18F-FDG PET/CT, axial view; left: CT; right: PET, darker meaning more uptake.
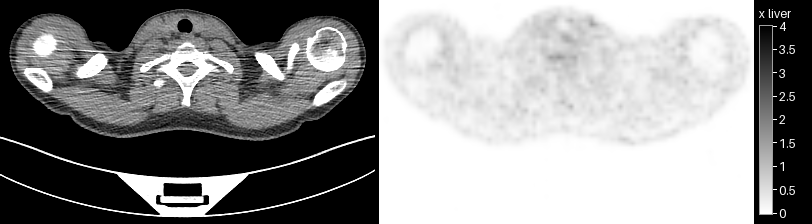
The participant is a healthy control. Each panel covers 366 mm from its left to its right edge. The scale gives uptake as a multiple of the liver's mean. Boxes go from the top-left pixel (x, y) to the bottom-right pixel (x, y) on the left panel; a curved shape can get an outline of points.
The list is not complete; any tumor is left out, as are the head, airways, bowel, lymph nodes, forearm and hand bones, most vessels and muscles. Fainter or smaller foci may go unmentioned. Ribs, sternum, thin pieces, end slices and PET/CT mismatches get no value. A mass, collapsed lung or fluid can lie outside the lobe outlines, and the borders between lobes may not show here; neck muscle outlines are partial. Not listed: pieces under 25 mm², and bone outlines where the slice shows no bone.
Level of the thoracic inlet.
| Structure | Location | Uptake |
|---|---|---|
| left thyroid lobe | (190, 19) to (202, 32) | - |
| right thyroid lobe | (166, 20) to (178, 32) | - |
| left deep back muscles | (194, 84) to (216, 107) | mean uptake 0.5 times the liver's |
| right deep back muscles | (158, 82) to (180, 106) | mean uptake 0.4 times the liver's |
| left clavicle | (256, 53) to (287, 79) | mean uptake 0.5 times the liver's |
| right clavicle | (67, 54) to (106, 77) | mean uptake 0.5 times the liver's |
| left humerus | (305, 27) to (346, 72) | mean uptake 0.1 times the liver's |
| right humerus | (32, 30) to (58, 61) | mean uptake 0.1 times the liver's |
| left scapula | (314, 80) to (344, 105) and (283, 44) to (311, 77) | mean uptake 0.3 times the liver's |
| right scapula | (25, 61) to (50, 92) | mean uptake 0.3 times the liver's |
| vertebrae (parts of three levels) | (180, 42) to (193, 47) and outline (195, 50) (202, 53) (204, 62) (216, 65) (219, 70) (209, 70) (204, 74) (189, 93) (189, 104) (184, 104) (183, 88) (171, 75) (157, 68) (168, 64) (175, 51) (188, 55) and (155, 79) to (162, 86) | - |
| right rib | (141, 55) to (168, 71) | - |
| left rib | (207, 54) to (225, 68) and (227, 64) to (233, 72) | - |